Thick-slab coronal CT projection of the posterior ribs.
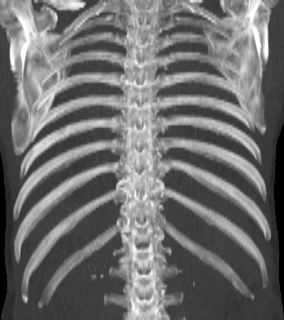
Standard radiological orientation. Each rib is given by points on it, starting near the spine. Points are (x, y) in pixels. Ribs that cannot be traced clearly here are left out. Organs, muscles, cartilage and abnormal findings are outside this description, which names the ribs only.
Left 1st rib: (194, 3)
Right 2nd rib: (73, 23)
Left 2nd rib: (173, 8) (215, 17)
Right 3rd rib: (115, 21) (94, 22) (72, 34)
Left 3rd rib: (173, 22) (194, 22)
Right 4th rib: (113, 38) (93, 38) (72, 44)
Left 4th rib: (172, 39) (193, 38)
Right 5th rib: (112, 56) (91, 55) (71, 59)
Left 5th rib: (170, 58) (191, 55) (210, 62)
Right 6th rib: (110, 78) (89, 76) (69, 82)
Left 6th rib: (169, 80) (189, 76) (210, 80)
Right 7th rib: (110, 100) (89, 101) (68, 107)
Left 7th rib: (169, 100) (189, 99) (210, 102)
Right 8th rib: (110, 122) (89, 124) (68, 131)
Left 8th rib: (168, 120) (189, 120) (210, 124)
Right 9th rib: (110, 145) (89, 149) (68, 158)
Left 9th rib: (168, 143) (189, 145) (210, 150)
Right 10th rib: (110, 166) (90, 174) (69, 186)
Left 10th rib: (168, 164) (189, 170) (211, 181)
Right 11th rib: (111, 194) (90, 205) (70, 221)
Left 11th rib: (169, 192) (190, 203) (212, 216)
Right 12th rib: (112, 230) (92, 246) (72, 260)
Left 12th rib: (170, 229) (193, 247) (214, 260)